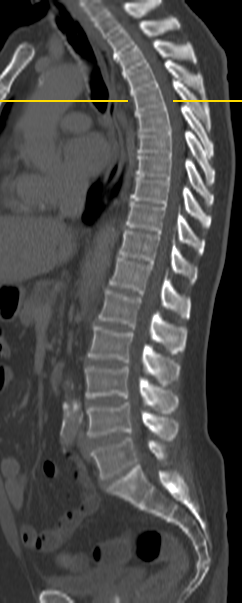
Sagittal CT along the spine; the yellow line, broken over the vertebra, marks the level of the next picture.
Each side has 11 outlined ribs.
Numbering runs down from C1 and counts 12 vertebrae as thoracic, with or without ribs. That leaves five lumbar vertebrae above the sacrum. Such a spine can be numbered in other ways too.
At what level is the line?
The slice is at T5.
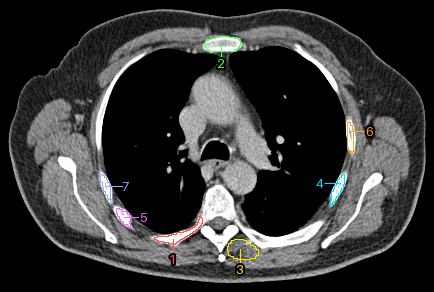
CT, axial slice, soft-tissue window.
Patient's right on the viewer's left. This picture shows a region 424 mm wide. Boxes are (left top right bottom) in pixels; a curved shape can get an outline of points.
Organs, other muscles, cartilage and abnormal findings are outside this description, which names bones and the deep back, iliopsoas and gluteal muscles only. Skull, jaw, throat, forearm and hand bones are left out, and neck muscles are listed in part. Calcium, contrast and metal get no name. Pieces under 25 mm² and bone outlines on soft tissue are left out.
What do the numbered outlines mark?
1: right 6th rib
2: sternum
3: left deep back muscles
4: left 5th rib
5: right 5th rib
6: left 4th rib
7: right 4th rib
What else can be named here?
T5 vertebra: (203 187 234 221) and outline 202,228 209,233 213,233 214,236 224,236 225,233 234,228 236,228 237,232 218,250 214,243 203,235
Part of T6: (225 227 234 232) and (205 227 213 232)
Left 3rd rib: (297 46 336 91)
Left 6th rib: outline 237,216 244,227 268,237 287,236 314,223 320,225 303,241 262,247 240,228
Right 3rd rib: outline 140,55 141,58 123,71 112,86 102,115 101,136 99,148 97,148 97,117 108,88 120,70
Left scapula: outline 375,173 380,174 381,179 364,194 357,214 342,231 323,246 323,242 337,232 353,215 365,182
Right scapula: outline 60,157 67,157 74,163 76,191 79,198 88,211 115,237 114,242 106,238 104,230 80,204 74,193 72,174 61,166
Right deep back muscles: (179 239 215 256)